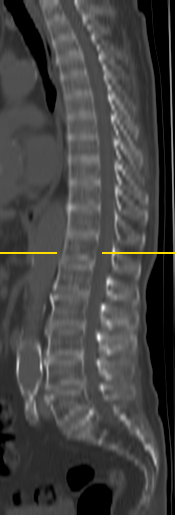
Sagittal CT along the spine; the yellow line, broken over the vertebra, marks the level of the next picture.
Level: T12.
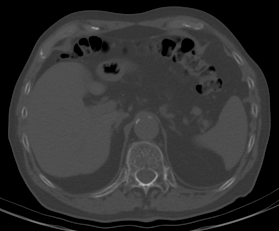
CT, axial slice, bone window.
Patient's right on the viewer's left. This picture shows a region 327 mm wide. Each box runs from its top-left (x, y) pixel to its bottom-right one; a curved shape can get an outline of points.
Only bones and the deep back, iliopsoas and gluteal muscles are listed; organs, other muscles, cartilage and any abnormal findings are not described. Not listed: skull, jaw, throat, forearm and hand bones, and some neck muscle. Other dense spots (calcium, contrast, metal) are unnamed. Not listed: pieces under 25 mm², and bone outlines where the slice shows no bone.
On this slice:
- T12 vertebra: (124, 141) to (168, 193)
- Left 7th rib: (233, 53) to (242, 64)
- Left 8th rib: (247, 77) to (253, 88)
- Left 9th rib: (252, 104) to (257, 116)
- Left 10th rib: (248, 136) to (254, 151)
- Left 11th rib: (216, 177) to (235, 191)
- Left 12th rib: (168, 176) to (176, 186)
- Right 8th rib: (25, 82) to (30, 94)
- Right 9th rib: (21, 107) to (26, 117)
- Right 10th rib: (22, 135) to (28, 150)
- Right 11th rib: (39, 174) to (53, 187)
- Right 12th rib: (92, 182) to (118, 197)
- Left deep back muscles: (151, 191) to (206, 209)
- Right deep back muscles: (81, 192) to (140, 211)